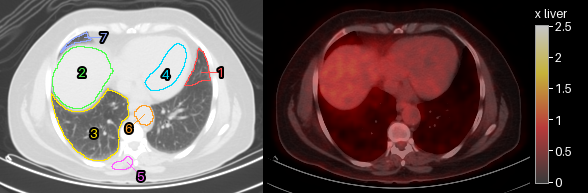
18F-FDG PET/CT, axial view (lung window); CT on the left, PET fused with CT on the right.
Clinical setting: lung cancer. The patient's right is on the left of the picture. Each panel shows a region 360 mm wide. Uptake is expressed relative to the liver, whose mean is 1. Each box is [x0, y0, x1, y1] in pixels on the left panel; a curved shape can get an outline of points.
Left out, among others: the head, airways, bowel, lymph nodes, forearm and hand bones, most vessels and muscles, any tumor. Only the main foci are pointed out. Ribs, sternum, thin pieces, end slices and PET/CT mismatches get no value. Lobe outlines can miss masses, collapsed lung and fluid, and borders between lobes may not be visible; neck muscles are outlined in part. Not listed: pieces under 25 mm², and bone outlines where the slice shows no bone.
Lower chest and upper abdomen.
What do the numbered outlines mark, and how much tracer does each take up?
1: upper lobe of the left lung
2: liver, mean uptake on this slice 0.9 times the whole liver's mean
3: lower lobe of the right lung, about 0.4 x liver
4: left ventricle, about 0.6 x liver
5: right paraspinal muscles
6: aorta, about 0.6 x liver
7: middle lobe of the right lung
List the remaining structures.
Lower lobe of the left lung: [147, 81, 211, 152]; about 0.3 x liver
Heart muscle: outline 173,39 182,40 189,48 190,66 183,83 175,92 165,97 157,97 151,91 159,91 171,86 181,74 187,58 186,48 179,42 174,43 143,82 141,72
Left atrium: [135, 87, 146, 97]
Right atrium: [114, 61, 136, 89]; about 0.8 x liver
Right ventricle: [122, 36, 172, 73]; about 0.6 x liver
IVC: [117, 85, 130, 93]
Left paraspinal muscles: [139, 154, 159, 165]
Left scapula: [220, 126, 227, 133]
Sternum: [128, 28, 135, 32]
Vertebrae (parts of two levels): [121, 123, 141, 141] and [139, 144, 143, 148] and [125, 146, 129, 149] and [125, 148, 144, 157]
Right ribs: [59, 30, 78, 49] and [46, 71, 49, 98] and [51, 114, 65, 143] and [119, 142, 123, 154] and [84, 160, 104, 166]
Left ribs: [188, 34, 211, 63] and [213, 80, 217, 98] and [205, 110, 214, 131] and [143, 139, 149, 150] and [174, 145, 193, 158]